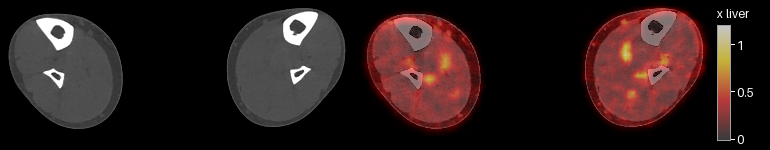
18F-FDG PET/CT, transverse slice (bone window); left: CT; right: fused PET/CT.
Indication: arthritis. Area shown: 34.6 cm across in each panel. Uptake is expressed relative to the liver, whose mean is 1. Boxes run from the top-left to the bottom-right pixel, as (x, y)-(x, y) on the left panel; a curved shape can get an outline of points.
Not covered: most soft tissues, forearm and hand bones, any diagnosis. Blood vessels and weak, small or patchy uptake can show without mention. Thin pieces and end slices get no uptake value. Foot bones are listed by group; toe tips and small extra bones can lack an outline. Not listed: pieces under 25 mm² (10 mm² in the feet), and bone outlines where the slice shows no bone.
Lower legs.
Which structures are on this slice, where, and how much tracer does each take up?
Left fibula: (290, 64)-(311, 83). The right fibula is at (44, 69)-(63, 88). Left tibia, (283, 9)-(318, 45), mean uptake 0.1 times the liver's. The right tibia is at (37, 17)-(74, 51), mean uptake 0.1 times the liver's.